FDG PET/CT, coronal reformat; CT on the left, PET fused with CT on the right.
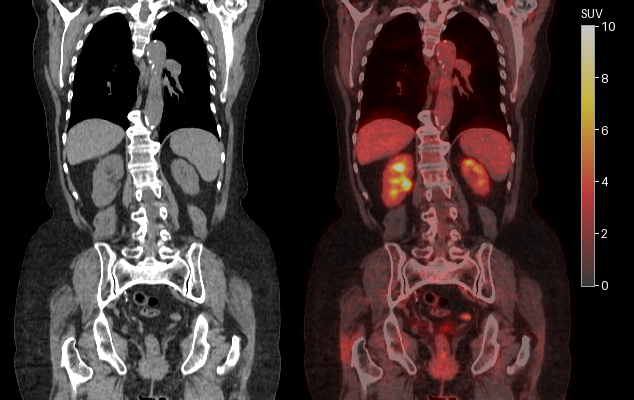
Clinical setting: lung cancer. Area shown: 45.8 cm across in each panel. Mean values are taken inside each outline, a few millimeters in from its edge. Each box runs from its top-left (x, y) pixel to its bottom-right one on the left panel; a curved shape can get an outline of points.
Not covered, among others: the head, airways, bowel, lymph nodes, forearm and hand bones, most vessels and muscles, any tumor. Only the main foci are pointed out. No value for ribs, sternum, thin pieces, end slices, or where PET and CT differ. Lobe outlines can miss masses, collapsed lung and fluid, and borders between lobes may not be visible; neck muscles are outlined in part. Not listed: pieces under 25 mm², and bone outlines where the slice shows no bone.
The plane lies in the back part of the trunk.
Outlined structures:
- Left kidney: (170, 160) to (198, 194); SUVmean 4.1, above the liver
- Right kidney: (91, 154) to (123, 206); SUVmean 4.8, above the liver
- Liver: (67, 119) to (123, 164); SUVmean 3.1
- Left lower lobe: (159, 65) to (218, 141) and (167, 54) to (171, 57); SUVmean 0.7, well below the liver
- Right lower lobe: (68, 46) to (138, 129); SUVmean 0.7, well below the liver
- Left upper lobe: (152, 12) to (206, 67); SUVmean 0.5, well below the liver
- Right upper lobe: (81, 12) to (130, 53); SUVmean 0.6, well below the liver
- Spleen: (170, 128) to (220, 181); SUVmean 2.6, below the liver
- Aorta: (144, 40) to (165, 127); SUVmean 2.3, below the liver
- Pulmonary artery: (165, 61) to (179, 76); SUVmean 2.5, below the liver
- Right deep back muscles: (125, 0) to (132, 3)
- Left gluteus maximus: (232, 277) to (253, 343); SUVmean 0.9
- Right gluteus maximus: (51, 286) to (69, 336); SUVmean 0.9
- Left gluteus medius: (201, 249) to (237, 322); SUVmean 1.0
- Right gluteus medius: (72, 247) to (97, 308); SUVmean 1.0
- Left psoas: (164, 181) to (177, 225); SUVmean 0.8
- Right psoas: (123, 175) to (130, 206)
- Left hip bone: (181, 314) to (208, 374); SUVmean 1.2
- Left ilium: (186, 242) to (204, 303); SUVmean 1.3
- Right hip bone: (93, 242) to (125, 374); SUVmean 1.4
- Sacrum: (112, 258) to (189, 295); SUVmean 1.5
- Left clavicle: (200, 0) to (208, 3)
- Left femur: outline (233, 337) (238, 340) (239, 355) (234, 366) (227, 367) (223, 373) (219, 374) (217, 373) (217, 368) (224, 366) (232, 346)
- Right femur: (61, 337) to (91, 392); SUVmean 0.8
- Left humerus: (224, 0) to (246, 17); SUVmean 0.6
- Left scapula: outline (209, 0) (213, 0) (216, 7) (223, 5) (225, 10) (235, 18) (231, 25) (232, 57) (228, 68) (223, 101) (221, 101) (221, 93) (226, 78) (224, 39) (218, 18) (208, 11) (207, 2); SUVmean 1.2
- Right scapula: outline (51, 0) (57, 0) (58, 3) (68, 12) (74, 12) (80, 7) (77, 15) (70, 19) (63, 35) (62, 62) (60, 72) (62, 82) (61, 85) (59, 83) (59, 70) (61, 59) (61, 44) (65, 25) (60, 12); SUVmean 1.1
- Vertebrae (parts of 14 levels): (138, 0) to (142, 1) and (146, 0) to (152, 3) and (148, 0) to (168, 10) and (131, 4) to (140, 10) and outline (126, 9) (138, 11) (138, 20) (141, 23) (145, 23) (152, 11) (155, 11) (151, 27) (150, 25) (134, 24) (136, 22) (135, 19) and (133, 26) to (151, 41) and (133, 39) to (147, 52) and (134, 53) to (141, 57) and (131, 118) to (144, 131) and (128, 132) to (156, 148) and (128, 149) to (157, 167) and (131, 167) to (157, 187) and (150, 186) to (160, 197) and (136, 189) to (141, 199) and (131, 207) to (146, 222) and (159, 207) to (166, 218) and (131, 221) to (145, 239) and (160, 230) to (169, 239) and (122, 246) to (141, 257) and (159, 247) to (178, 257) and (141, 256) to (157, 264); SUVmean 1.9
- Right ribs: (100, 7) to (125, 15) and (129, 21) to (132, 29) and (84, 25) to (91, 34) and (76, 40) to (81, 50) and (71, 58) to (75, 66) and (68, 74) to (72, 83) and (68, 91) to (71, 101) and (66, 111) to (69, 120) and (62, 133) to (65, 143) and (63, 163) to (66, 173) and (73, 191) to (76, 199)
- Left ribs: (156, 12) to (165, 17) and (189, 18) to (198, 25) and (201, 32) to (207, 39) and (208, 46) to (212, 53) and (210, 58) to (213, 66) and (210, 70) to (215, 80) and (210, 86) to (213, 94) and (210, 104) to (215, 113) and (217, 126) to (220, 136) and (221, 153) to (223, 162) and (217, 182) to (220, 188)
On PET there is increased uptake at (174, 160) to (191, 173) and (188, 179) to (193, 185), in or next to the left kidney (highest among them: peak SUV 6.9 in this picture). Increased uptake in or close to the right kidney lies at (98, 160) to (121, 199); peak above SUV 10, the top of the scale.
There is increased uptake outside the named organs at (152, 354) to (153, 357) (peak SUV 4.7 in this picture).